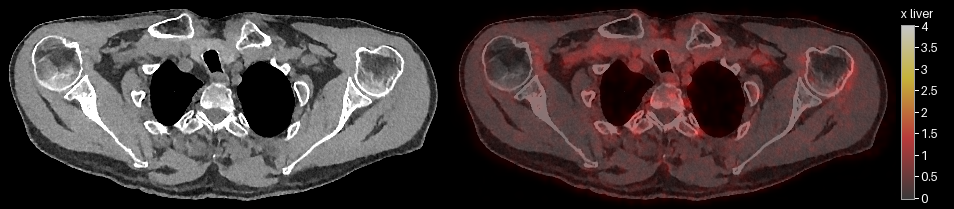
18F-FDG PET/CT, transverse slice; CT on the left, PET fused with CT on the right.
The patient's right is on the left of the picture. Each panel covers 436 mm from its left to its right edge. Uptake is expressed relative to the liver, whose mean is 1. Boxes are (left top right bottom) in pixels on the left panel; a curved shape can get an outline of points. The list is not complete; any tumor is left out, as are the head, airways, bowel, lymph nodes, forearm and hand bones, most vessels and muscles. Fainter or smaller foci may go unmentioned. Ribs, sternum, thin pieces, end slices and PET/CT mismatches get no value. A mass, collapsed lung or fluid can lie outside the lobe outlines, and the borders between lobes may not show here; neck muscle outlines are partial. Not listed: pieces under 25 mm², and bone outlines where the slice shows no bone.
The slice passes through the thoracic inlet.
The left upper lobe is at (238 61 294 137), mean uptake 0.2 times the liver's. Right upper lobe (149 59 200 124): mean uptake 0.2 times the liver's. Left thyroid lobe: (214 39 236 63). Right thyroid lobe at (191 39 213 60). The left deep back muscles are at (219 134 250 162), mean uptake 0.4 times the liver's. Right deep back muscles (174 131 209 162): mean uptake 0.4 times the liver's. Left clavicle, (237 21 271 49), mean uptake 0.3 times the liver's. Right clavicle, (149 13 193 38), mean uptake 0.2 times the liver's. Left humerus, (354 45 403 97), mean uptake 0.2 times the liver's. The right humerus is at (33 35 82 90), mean uptake 0.1 times the liver's. Left scapula outline 349,78 371,96 371,101 355,109 331,140 309,153 290,173 284,173 284,168 290,167 337,129: mean uptake 0.2 times the liver's. The right scapula is at outline 82,73 95,90 96,110 102,123 134,154 141,167 135,166 131,156 83,114 78,101 65,97 65,91 79,80, mean uptake 0.3 times the liver's. Vertebrae (parts of two levels) (200 85 234 110) and (183 113 243 137): mean uptake 0.8 times the liver's. The right ribs are at (142 63 158 73) and (131 91 144 105) and outline 189,112 193,113 191,117 180,127 173,127 166,132 150,132 144,124 149,120 169,126 175,124. Left ribs: (271 59 289 73) and (294 80 309 105) and (236 114 249 130) and (287 122 300 138).